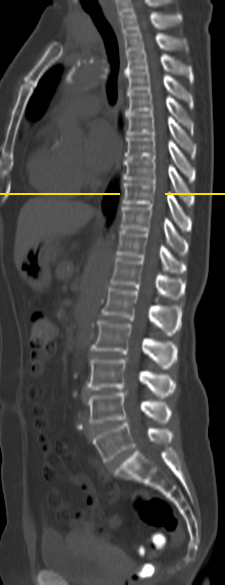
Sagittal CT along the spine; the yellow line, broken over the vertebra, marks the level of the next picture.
The slice is at T9.
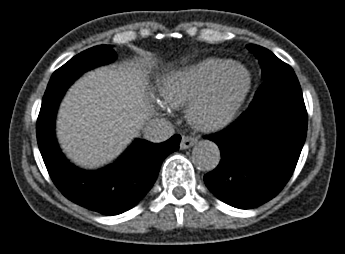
CT, axial slice, soft-tissue window.
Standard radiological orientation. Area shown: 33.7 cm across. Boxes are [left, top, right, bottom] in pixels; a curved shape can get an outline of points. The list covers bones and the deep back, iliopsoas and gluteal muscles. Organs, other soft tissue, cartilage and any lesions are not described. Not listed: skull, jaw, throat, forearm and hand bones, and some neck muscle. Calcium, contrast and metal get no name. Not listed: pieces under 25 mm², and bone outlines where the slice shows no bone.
Part of T8: [175, 208, 182, 222]. T9 vertebra at [151, 156, 207, 210]. Left deep back muscles at [185, 208, 227, 227]. The right deep back muscles are at [132, 206, 174, 228]. Right ribs: [51, 52, 71, 71] and [32, 100, 40, 121] and [34, 149, 50, 182] and outline 135,206 141,206 141,212 124,221 109,224 97,219 100,217 119,216 127,213. Left ribs: [275, 49, 294, 65] and [303, 92, 311, 115] and [291, 145, 307, 182] and [215, 200, 253, 216].